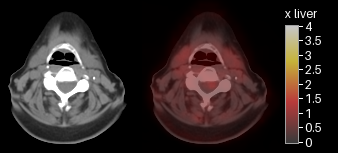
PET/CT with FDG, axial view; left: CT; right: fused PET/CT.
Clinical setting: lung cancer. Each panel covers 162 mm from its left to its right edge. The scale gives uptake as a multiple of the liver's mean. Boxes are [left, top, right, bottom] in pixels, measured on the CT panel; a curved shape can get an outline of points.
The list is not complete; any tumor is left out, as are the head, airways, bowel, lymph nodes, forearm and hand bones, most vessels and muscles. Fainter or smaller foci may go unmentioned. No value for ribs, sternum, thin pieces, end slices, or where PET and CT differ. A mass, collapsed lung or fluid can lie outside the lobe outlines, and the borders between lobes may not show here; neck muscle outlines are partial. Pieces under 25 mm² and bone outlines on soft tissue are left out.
Level of the middle cervical spine.
The cervical vertebrae (parts of two levels) are at outline 64,67 70,68 76,79 57,79 54,82 60,92 66,94 78,84 87,88 70,95 61,106 58,94 45,87 44,75 47,72 57,73 and [78, 80, 86, 85].